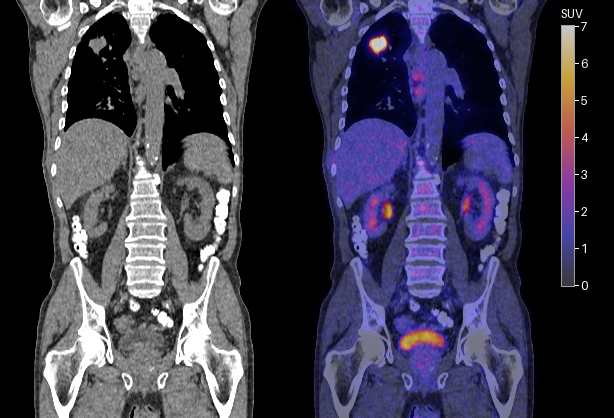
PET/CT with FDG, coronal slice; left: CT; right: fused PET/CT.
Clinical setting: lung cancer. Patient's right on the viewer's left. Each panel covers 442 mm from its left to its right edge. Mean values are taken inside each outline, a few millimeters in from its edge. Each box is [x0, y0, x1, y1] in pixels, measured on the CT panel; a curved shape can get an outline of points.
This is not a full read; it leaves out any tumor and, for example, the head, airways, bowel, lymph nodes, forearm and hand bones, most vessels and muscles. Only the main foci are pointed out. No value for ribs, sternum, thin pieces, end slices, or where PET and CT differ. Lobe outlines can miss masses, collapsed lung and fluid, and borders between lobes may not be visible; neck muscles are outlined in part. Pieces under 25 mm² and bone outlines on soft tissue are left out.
The plane lies in the middle of the trunk.
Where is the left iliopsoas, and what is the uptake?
Outline 170,217 176,239 184,255 185,278 188,284 190,285 202,274 206,274 206,284 200,295 192,303 184,303 182,301 168,271 166,258 168,236 166,227; SUVmean about 0.7.
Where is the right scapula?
At [80, 2, 87, 12] and [57, 21, 69, 29].
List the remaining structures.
Right femur: [44, 336, 104, 417]; SUVmean about 0.4
Aorta: [144, 51, 165, 162]; SUVmean about 1.3
Left ilium and acetabulum: outline 211,257 218,259 218,269 206,302 208,336 196,336 189,340 184,347 187,363 184,361 175,363 177,341 179,340 179,332 184,318 183,309 186,304 195,302 205,290; SUVmean about 0.9
Left lower lobe: [162, 92, 230, 168] and [171, 97, 179, 104] and [230, 152, 234, 164]; SUVmean about 0.4
Right kidney: [83, 186, 114, 237]; SUVmean about 2.4
Right clavicle: [90, 0, 99, 6]
Right lower lobe: [65, 69, 135, 136]; SUVmean about 0.4
Left femur: [183, 334, 242, 417]; SUVmean about 0.5
Right ribs: outline 111,2 120,2 121,5 114,6 113,8 102,14 100,18 97,18 95,20 97,13 109,6 and [123, 13, 128, 18] and [78, 26, 87, 35] and [68, 47, 74, 59] and [65, 67, 70, 78] and [61, 86, 67, 95] and [62, 101, 67, 111] and [59, 118, 64, 130] and [54, 139, 59, 149] and [52, 163, 54, 175] and [57, 199, 61, 207]
Right iliopsoas: outline 124,210 125,215 122,219 125,229 123,240 124,258 121,271 105,305 101,305 89,297 83,284 83,274 87,272 97,283 101,282 102,262; SUVmean about 0.7
Right ilium and acetabulum: outline 74,257 79,259 79,265 81,266 82,288 88,297 97,306 100,306 103,311 103,321 109,337 110,353 112,354 110,363 107,361 106,351 102,350 101,345 96,340 83,338 78,333 83,321 83,307 73,268 69,265 69,262; SUVmean about 0.9
Left humerus: [208, 0, 236, 14]; SUVmean about 0.3
Left ribs: [154, 4, 166, 6] and [174, 9, 188, 20] and [152, 13, 154, 18] and [193, 24, 204, 33] and [207, 41, 213, 50] and [214, 60, 220, 70] and [219, 79, 224, 89] and [221, 96, 225, 104] and [223, 112, 229, 125] and [228, 133, 234, 143] and [235, 154, 238, 164] and [233, 187, 235, 196]
Left inferior pubic (ischiopubic) ramus: [157, 373, 167, 389]; SUVmean about 0.8
Urinary bladder: [119, 334, 164, 350]; peak SUV 6.5 in this picture
Left gluteus medius: [215, 268, 241, 344]; SUVmean about 0.6
Left clavicle: [178, 0, 185, 3]
Left psoas: [164, 208, 168, 215]
Left scapula: [194, 0, 202, 3]
Pulmonary artery: [164, 69, 175, 80] and [180, 88, 182, 93]; SUVmean about 1.2
Right gluteus medius: [41, 268, 73, 351]; SUVmean about 0.6
Left upper lobe: [150, 13, 220, 95]; SUVmean about 0.3
Right inferior pubic (ischiopubic) ramus: [122, 373, 131, 389]; SUVmean about 0.9
Left kidney: [177, 176, 214, 239]; SUVmean about 2.1
Right adrenal gland: [118, 154, 126, 168]
Spleen: [184, 133, 232, 183]; SUVmean about 1.4
Left gluteus minimus: [207, 296, 228, 346]; SUVmean about 0.8
Right gluteus minimus: outline 77,296 82,307 82,318 79,322 79,327 67,342 54,350 52,347 65,335 71,325 74,302; SUVmean about 0.7
Liver: [56, 118, 126, 207]; SUVmean about 1.6
Vertebrae (parts of 10 levels): [136, 0, 142, 1] and [127, 0, 152, 14] and [130, 15, 149, 27] and [134, 30, 145, 38] and [136, 169, 149, 177] and [132, 176, 159, 196] and [126, 201, 163, 218] and [125, 223, 165, 241] and [125, 244, 164, 261] and [125, 264, 163, 284]; SUVmean about 1.8
Right upper lobe: [71, 13, 129, 76]; SUVmean about 0.5
Right humerus: [40, 0, 72, 25]; SUVmean about 0.3
Sacrum: [130, 289, 159, 297]; SUVmean about 1.2
Increased uptake in or close to the left kidney lies at [183, 201, 187, 209]; peak SUV 4.4 in this picture. On PET there is increased uptake at [104, 202, 111, 218], in or next to the right kidney (peak SUV 6.5 in this picture).
There is a focus of increased uptake in the right lung field, in or next to the right upper lobe (peak over SUV 7, where the scale ends), at [88, 34, 107, 53]. There is a focus of increased uptake in the chest, near the midline, next to the aorta (peak SUV 3.2 in this picture), at [133, 71, 143, 80]. There is a focus of increased uptake in the chest, near the midline (peak SUV 3.2 in this picture), at [133, 88, 142, 95].